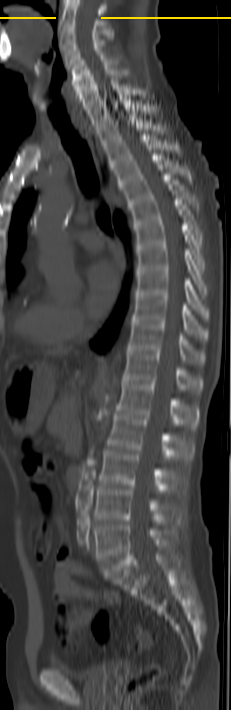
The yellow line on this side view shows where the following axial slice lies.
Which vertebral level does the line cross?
The slice is at C2.
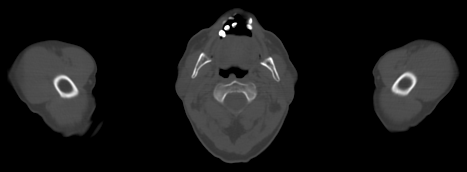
CT, axial slice, bone window.
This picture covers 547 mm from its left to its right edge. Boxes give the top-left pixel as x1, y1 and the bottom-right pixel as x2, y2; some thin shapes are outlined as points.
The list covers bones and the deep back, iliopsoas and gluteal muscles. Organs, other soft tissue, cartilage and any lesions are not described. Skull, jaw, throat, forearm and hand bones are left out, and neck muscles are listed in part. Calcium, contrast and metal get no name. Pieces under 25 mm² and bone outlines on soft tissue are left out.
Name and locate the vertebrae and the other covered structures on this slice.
C2 at x1=214 y1=81 x2=255 y2=102. The left humerus is at x1=391 y1=71 x2=416 y2=96. The right humerus is at x1=53 y1=73 x2=78 y2=98.